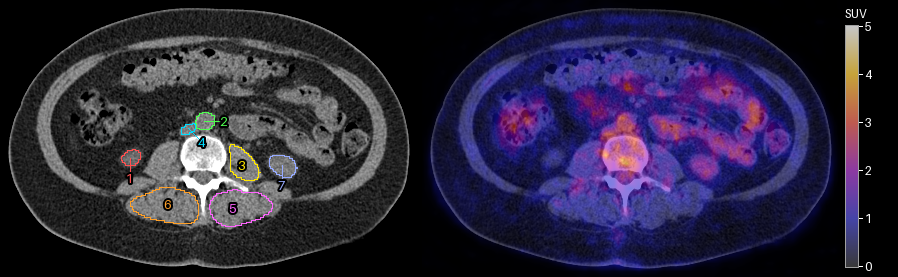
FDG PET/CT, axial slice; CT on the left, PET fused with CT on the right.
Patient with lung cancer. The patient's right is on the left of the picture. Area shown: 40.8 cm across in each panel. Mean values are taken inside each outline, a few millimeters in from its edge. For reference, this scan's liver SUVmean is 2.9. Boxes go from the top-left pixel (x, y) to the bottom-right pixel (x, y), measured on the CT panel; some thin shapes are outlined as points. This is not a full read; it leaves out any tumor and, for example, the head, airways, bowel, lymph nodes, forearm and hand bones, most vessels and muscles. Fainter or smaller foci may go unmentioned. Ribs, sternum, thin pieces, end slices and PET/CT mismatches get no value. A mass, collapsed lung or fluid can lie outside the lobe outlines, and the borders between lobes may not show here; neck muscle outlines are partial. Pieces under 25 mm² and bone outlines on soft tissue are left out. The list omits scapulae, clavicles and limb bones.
Abdomen.
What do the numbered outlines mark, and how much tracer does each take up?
1: right kidney
2: aorta, SUVmean 2.5, similar to the liver
3: left psoas, SUVmean 1.2
4: inferior vena cava
5: left deep back muscles, SUVmean 0.8
6: right deep back muscles, SUVmean 0.9
7: left kidney
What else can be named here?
Right psoas: (147, 141) to (178, 175); SUVmean 1.3
Vertebra: (181, 135) to (226, 171) and outline (182, 176) (194, 180) (201, 186) (206, 186) (210, 181) (217, 181) (219, 178) (228, 178) (246, 189) (221, 180) (217, 188) (210, 188) (204, 195) (202, 211) (198, 190) (194, 186) (187, 186) (181, 179); SUVmean 2.5